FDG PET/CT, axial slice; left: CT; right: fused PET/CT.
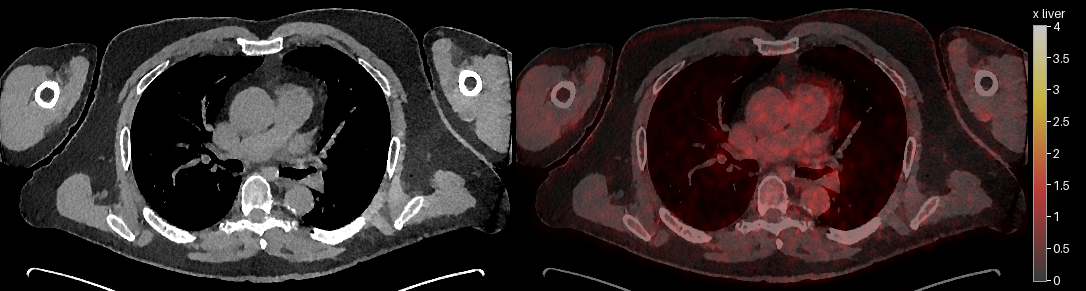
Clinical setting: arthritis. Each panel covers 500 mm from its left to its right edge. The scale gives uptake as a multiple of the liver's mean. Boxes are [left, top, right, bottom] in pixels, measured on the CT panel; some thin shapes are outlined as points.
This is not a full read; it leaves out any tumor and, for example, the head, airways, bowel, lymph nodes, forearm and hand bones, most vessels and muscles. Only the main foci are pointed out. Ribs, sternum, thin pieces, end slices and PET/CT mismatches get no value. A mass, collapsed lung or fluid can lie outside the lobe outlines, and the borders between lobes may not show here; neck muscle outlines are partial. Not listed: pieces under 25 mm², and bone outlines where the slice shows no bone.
Chest.
Anatomy and uptake:
- Left lower lobe: [302, 185, 370, 230]; mean uptake 0.3 times the liver's
- Right lower lobe: [161, 176, 240, 230]; mean uptake 0.3 times the liver's
- Left upper lobe: [285, 45, 390, 198]; mean uptake 0.2 times the liver's
- Right upper lobe: [130, 56, 263, 215]; mean uptake 0.2 times the liver's
- Aorta: [230, 88, 274, 129] and [285, 185, 314, 213]; mean uptake 0.8 times the liver's
- Pulmonary artery: [232, 85, 310, 159]; mean uptake 0.8 times the liver's
- Left deep back muscles: [268, 229, 310, 253]; mean uptake 0.4 times the liver's
- Right deep back muscles: [208, 231, 257, 251]; mean uptake 0.4 times the liver's
- Left humerus: [459, 70, 483, 95]; mean uptake 0.2 times the liver's
- Right humerus: [34, 81, 59, 107]; mean uptake 0.3 times the liver's
- Left scapula: [394, 197, 423, 227]; mean uptake 0.5 times the liver's
- Right scapula: [107, 216, 134, 239]
- Sternum: [242, 37, 282, 54]
- Vertebrae (parts of two levels): [241, 176, 272, 213] and [236, 219, 280, 235] and [285, 223, 291, 230] and [261, 240, 266, 249]; mean uptake 0.7 times the liver's
- Right ribs: [137, 60, 168, 93] and [120, 126, 130, 168] and outline 143,208 150,209 158,219 185,232 192,239 194,238 193,234 196,237 191,241 185,242 177,242 167,238 147,222 144,218
- Left ribs: [358, 58, 388, 94] and [388, 137, 399, 176] and outline 360,217 364,219 364,224 334,244 312,238 300,229 335,231 and [291, 221, 298, 228]